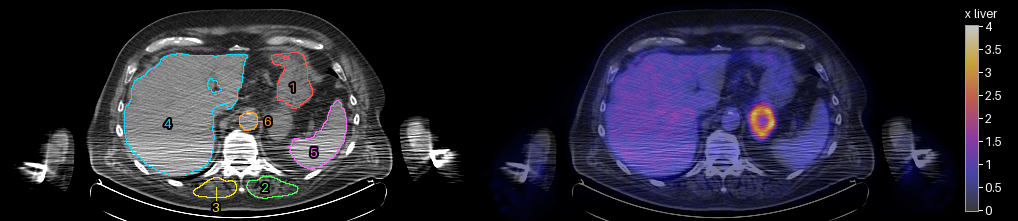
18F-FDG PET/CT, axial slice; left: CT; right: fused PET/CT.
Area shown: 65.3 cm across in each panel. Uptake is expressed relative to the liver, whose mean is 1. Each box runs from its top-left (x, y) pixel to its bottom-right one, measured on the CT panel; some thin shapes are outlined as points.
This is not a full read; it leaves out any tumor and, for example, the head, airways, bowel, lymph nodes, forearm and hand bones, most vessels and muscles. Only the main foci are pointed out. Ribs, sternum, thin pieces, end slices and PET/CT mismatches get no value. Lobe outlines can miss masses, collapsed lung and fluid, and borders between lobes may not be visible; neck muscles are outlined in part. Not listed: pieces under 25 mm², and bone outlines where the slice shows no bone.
Abdomen.
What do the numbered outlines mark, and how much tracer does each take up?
1: stomach with its contents, about 0.7 x liver; in or next to it: up to 3.6 x liver
2: left paraspinal muscles, about 0.3 x liver
3: right paraspinal muscles, about 0.3 x liver
4: liver, here 1.0 times the whole liver's mean
5: spleen, about 0.7 x liver
6: aorta, about 0.8 x liver
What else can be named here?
Upper lobe of the left lung: (328, 70) to (335, 75)
Pancreas: (263, 70) to (267, 77)
IVC: (213, 105) to (226, 114)
Portal or splenic vein: (208, 79) to (214, 88)
Vertebra: (223, 131) to (260, 178); about 0.7 x liver
Right ribs: (125, 67) to (134, 82) and (118, 101) to (122, 111) and (116, 125) to (122, 136) and (135, 161) to (147, 173) and (204, 163) to (223, 176) and (168, 180) to (181, 186)
Left ribs: (335, 65) to (345, 80) and (350, 96) to (355, 104) and (354, 114) to (359, 123) and (346, 142) to (354, 154) and (258, 159) to (280, 174) and (304, 170) to (320, 179)
There is also increased uptake at (268, 110) to (293, 137) (up to 3.9 x liver).